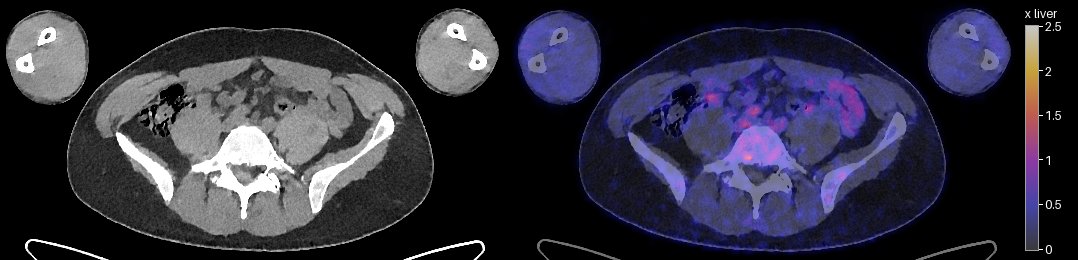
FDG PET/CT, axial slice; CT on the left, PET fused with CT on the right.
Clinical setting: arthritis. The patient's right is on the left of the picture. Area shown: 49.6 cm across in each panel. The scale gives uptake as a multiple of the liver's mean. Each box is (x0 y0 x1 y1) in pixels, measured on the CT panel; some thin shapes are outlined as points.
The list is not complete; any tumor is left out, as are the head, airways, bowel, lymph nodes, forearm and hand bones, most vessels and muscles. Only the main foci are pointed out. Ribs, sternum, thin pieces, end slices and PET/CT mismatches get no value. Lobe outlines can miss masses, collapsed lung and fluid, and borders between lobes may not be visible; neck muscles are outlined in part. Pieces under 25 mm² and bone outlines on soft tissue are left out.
Level of the iliac crests.
The left iliac artery is at (261 118 274 129). The right iliac artery is at (232 105 248 117). Left iliac vein at (240 118 248 123). Right iliac vein: (221 115 237 130). The left paraspinal muscles are at (251 190 307 234), about 0.3 x liver. Right paraspinal muscles, (177 179 239 231), about 0.2 x liver. Left gluteus medius outline 378,144 385,144 387,148 379,164 364,177 329,197 329,185 341,171 356,164: about 0.2 x liver. Right gluteus medius: (131 162 150 178). Left psoas muscle, (274 111 325 160), about 0.2 x liver. Left iliopsoas muscle: outline 369,128 371,132 367,140 350,155 325,166 317,166 318,162 326,156 356,144. Right psoas muscle (171 108 220 157): about 0.2 x liver. Right iliacus muscle at (141 148 162 163). The left iliac bone is at outline 384,110 389,110 395,120 393,133 357,162 339,171 324,190 320,211 312,214 308,186 313,175 319,170 346,163 363,150 373,137, about 0.5 x liver. The right iliac bone is at outline 115,129 119,129 138,152 168,170 174,183 171,203 164,200 152,173 118,145 113,133, about 0.5 x liver. Sacrum at (298 175 303 182). The vertebra is at outline 239,127 251,127 263,134 287,167 284,169 269,163 252,166 223,164 234,182 244,189 255,186 263,175 277,190 250,195 244,219 241,219 239,196 234,191 215,186 222,176 220,166 193,169 215,157 226,138, about 0.7 x liver.